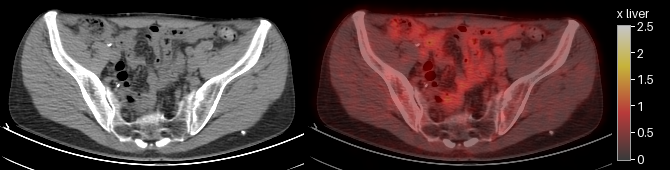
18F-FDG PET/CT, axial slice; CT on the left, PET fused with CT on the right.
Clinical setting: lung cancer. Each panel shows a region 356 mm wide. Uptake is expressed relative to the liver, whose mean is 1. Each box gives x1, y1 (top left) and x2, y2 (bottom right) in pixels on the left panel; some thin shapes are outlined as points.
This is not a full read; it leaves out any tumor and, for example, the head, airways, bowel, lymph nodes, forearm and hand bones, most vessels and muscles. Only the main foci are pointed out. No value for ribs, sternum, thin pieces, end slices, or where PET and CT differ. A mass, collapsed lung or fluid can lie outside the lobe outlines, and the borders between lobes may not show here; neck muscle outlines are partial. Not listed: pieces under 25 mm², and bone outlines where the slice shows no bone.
Pelvic level.
On this slice:
- Left iliac artery: x1=186 y1=48 x2=191 y2=54
- Right iliac artery: x1=105 y1=39 x2=112 y2=46
- Left iliac vein: x1=187 y1=58 x2=196 y2=71
- Right iliac vein: x1=109 y1=49 x2=119 y2=62
- Left gluteus maximus: outline 253,104 262,104 263,110 249,124 227,131 204,144 188,145 223,115; mean uptake 0.3 times the liver's
- Right gluteus maximus: outline 34,95 52,98 74,110 108,132 117,145 106,145 81,130 46,115 36,105; mean uptake 0.3 times the liver's
- Left gluteus medius: outline 277,43 282,45 285,52 284,74 277,91 271,96 245,99 218,111 220,102 237,82 259,73 272,63; mean uptake 0.3 times the liver's
- Right gluteus medius: outline 30,37 34,39 45,66 72,88 84,102 85,108 78,108 52,94 35,92 28,86 23,72 23,51; mean uptake 0.4 times the liver's
- Left gluteus minimus: outline 268,33 273,35 274,41 270,61 260,71 233,81 258,60; mean uptake 0.3 times the liver's
- Right gluteus minimus: outline 41,26 44,27 51,54 72,77 74,84 55,72 42,58 38,48 38,32; mean uptake 0.3 times the liver's
- Left iliopsoas: x1=190 y1=30 x2=254 y2=77; mean uptake 0.3 times the liver's
- Right iliopsoas: x1=60 y1=30 x2=107 y2=72; mean uptake 0.4 times the liver's
- Left ilium: outline 263,20 270,26 256,61 223,87 205,124 191,134 196,92 208,80 231,68 246,54; mean uptake 0.5 times the liver's
- Right ilium: outline 52,11 55,12 55,27 64,51 95,75 104,88 104,97 110,108 107,126 103,127 98,122 78,82 53,53 49,30 43,19 44,15; mean uptake 0.6 times the liver's
- Sacrum: x1=106 y1=90 x2=195 y2=147; mean uptake 0.3 times the liver's